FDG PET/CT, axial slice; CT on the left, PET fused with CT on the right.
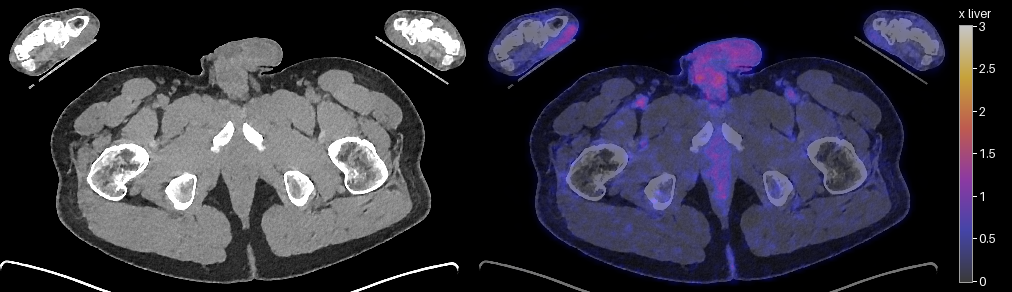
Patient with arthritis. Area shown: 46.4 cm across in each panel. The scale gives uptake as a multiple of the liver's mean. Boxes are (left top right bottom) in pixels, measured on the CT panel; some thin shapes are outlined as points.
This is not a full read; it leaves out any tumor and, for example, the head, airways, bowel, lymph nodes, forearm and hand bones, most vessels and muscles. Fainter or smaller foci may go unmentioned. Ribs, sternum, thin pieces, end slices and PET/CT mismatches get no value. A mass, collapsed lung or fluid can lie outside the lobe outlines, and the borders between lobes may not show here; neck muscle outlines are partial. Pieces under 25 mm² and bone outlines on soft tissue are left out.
The slice passes through the pelvis.
[{"structure": "left gluteus maximus", "location": "(266 189 405 255)", "uptake": "about 0.2 x liver"}, {"structure": "right gluteus maximus", "location": "(86 200 228 261)", "uptake": "about 0.2 x liver"}, {"structure": "left iliopsoas muscle", "location": "(316 102 354 130)", "uptake": "about 0.2 x liver"}, {"structure": "right iliopsoas muscle", "location": "(126 108 157 138)", "uptake": "about 0.3 x liver"}, {"structure": "left ischium", "location": "(283 171 313 206)", "uptake": "about 0.3 x liver"}, {"structure": "left pubis", "location": "(244 122 267 155)", "uptake": "about 0.2 x liver"}, {"structure": "right ischium", "location": "(165 175 196 210)", "uptake": "about 0.3 x liver"}, {"structure": "right pubis", "location": "(210 124 232 154)"}, {"structure": "left femur", "location": "(328 136 387 193)", "uptake": "about 0.1 x liver"}, {"structure": "right femur", "location": "(87 142 149 200)", "uptake": "about 0.1 x liver"}]